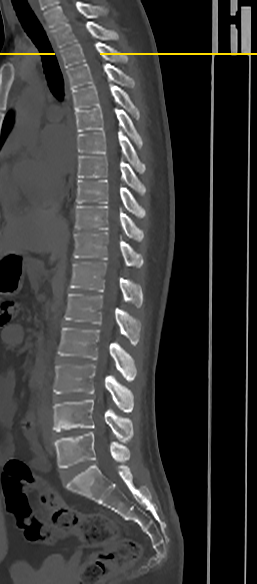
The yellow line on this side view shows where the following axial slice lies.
The line crosses the T3 vertebral body.
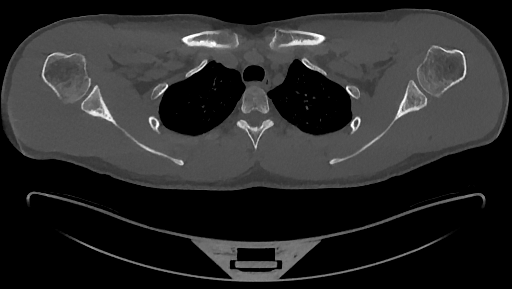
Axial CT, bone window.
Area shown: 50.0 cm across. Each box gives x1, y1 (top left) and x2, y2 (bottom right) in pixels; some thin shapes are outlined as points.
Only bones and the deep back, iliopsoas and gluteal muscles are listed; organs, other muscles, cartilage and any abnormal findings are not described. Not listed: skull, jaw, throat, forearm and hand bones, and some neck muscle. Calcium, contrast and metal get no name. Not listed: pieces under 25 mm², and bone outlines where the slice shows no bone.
| Structure | Location |
|---|---|
| T3 vertebra | x1=241 y1=88 x2=269 y2=113 and outline 238,122 246,124 250,128 260,128 262,124 272,122 272,126 265,130 258,139 257,153 253,152 252,140 244,130 238,127 236,124 |
| part of T4 | x1=262 y1=119 x2=271 y2=123 |
| left 1st rib | x1=301 y1=57 x2=325 y2=74 |
| left 2nd rib | x1=346 y1=86 x2=359 y2=98 |
| left 3rd rib | x1=351 y1=117 x2=360 y2=133 |
| right 1st rib | x1=186 y1=59 x2=207 y2=76 |
| right 2nd rib | x1=151 y1=83 x2=166 y2=98 |
| right 3rd rib | x1=149 y1=115 x2=159 y2=133 |
| right 4th rib | x1=201 y1=131 x2=217 y2=141 |
| left clavicle | x1=270 y1=28 x2=323 y2=50 |
| right clavicle | x1=183 y1=30 x2=238 y2=49 |
| left humerus | x1=418 y1=45 x2=466 y2=95 |
| right humerus | x1=41 y1=51 x2=89 y2=101 |
| left scapula | outline 411,81 417,82 426,93 426,104 417,112 399,118 375,143 357,155 332,164 336,157 341,159 357,153 390,126 |
| right scapula | outline 95,85 116,124 146,147 182,160 182,166 147,152 119,127 81,109 83,97 |
| left deep back muscles | x1=260 y1=131 x2=290 y2=159 |
| right deep back muscles | x1=220 y1=131 x2=251 y2=162 |